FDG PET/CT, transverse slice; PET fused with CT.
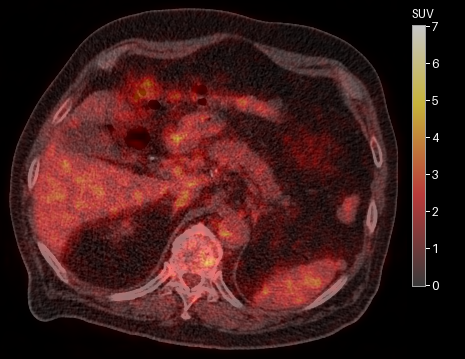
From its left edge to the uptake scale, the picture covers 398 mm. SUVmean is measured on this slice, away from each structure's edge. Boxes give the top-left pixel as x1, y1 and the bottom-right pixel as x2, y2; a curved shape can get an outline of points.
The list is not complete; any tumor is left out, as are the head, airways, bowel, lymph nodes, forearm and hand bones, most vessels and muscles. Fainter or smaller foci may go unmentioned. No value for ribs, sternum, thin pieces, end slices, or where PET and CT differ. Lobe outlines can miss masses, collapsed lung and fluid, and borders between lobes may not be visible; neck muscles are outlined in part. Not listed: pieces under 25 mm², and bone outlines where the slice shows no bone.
Abdominal level.
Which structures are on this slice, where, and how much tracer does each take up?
Left adrenal: x1=245 y1=197 x2=264 y2=224. Right adrenal at x1=165 y1=200 x2=187 y2=216. The gallbladder is at x1=58 y1=121 x2=114 y2=154, mean SUV 1.1. Right kidney: x1=111 y1=218 x2=132 y2=236. The liver is at outline 56,131 61,135 64,147 70,151 97,158 131,174 159,180 195,175 201,185 172,185 160,196 143,204 127,205 84,220 69,232 60,251 55,253 36,230 33,194 45,146 and x1=67 y1=91 x2=124 y2=124 and x1=167 y1=141 x2=178 y2=150, mean SUV 2.3. Pancreas, outline 218,140 243,141 269,166 278,190 289,198 289,202 284,205 277,199 265,197 241,165 230,168 208,156 208,146, mean SUV 1.7. Spleen, x1=256 y1=260 x2=335 y2=308, mean SUV 2.4. Stomach with its contents, x1=168 y1=111 x2=224 y2=148, mean SUV 2.0; in or next to it: SUV up to 4.5 here. Aorta x1=218 y1=214 x2=247 y2=248: mean SUV 2.1. IVC, x1=170 y1=185 x2=198 y2=199, mean SUV 2.6. Portal or splenic vein: x1=158 y1=166 x2=181 y2=177 and x1=244 y1=177 x2=257 y2=194. The left paraspinal muscles are at x1=195 y1=298 x2=252 y2=330, mean SUV 1.1. Right paraspinal muscles x1=125 y1=294 x2=180 y2=317: mean SUV 1.0. Vertebrae (parts of two levels) x1=159 y1=223 x2=221 y2=301 and x1=176 y1=288 x2=200 y2=319: mean SUV 2.3. Right ribs: x1=53 y1=98 x2=70 y2=120 and x1=28 y1=158 x2=38 y2=187 and x1=38 y1=241 x2=67 y2=281 and outline 166,263 170,267 170,274 154,289 133,298 124,297 112,301 108,299 108,295 129,292 146,285 161,273. Left ribs: x1=370 y1=135 x2=381 y2=165 and x1=367 y1=200 x2=377 y2=230 and outline 218,271 227,289 243,307 236,307 218,290 214,283 214,276 and x1=308 y1=277 x2=346 y2=308.